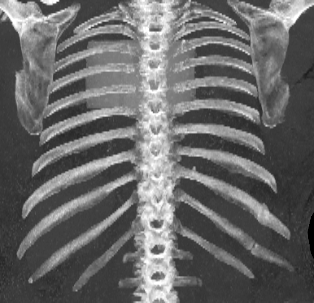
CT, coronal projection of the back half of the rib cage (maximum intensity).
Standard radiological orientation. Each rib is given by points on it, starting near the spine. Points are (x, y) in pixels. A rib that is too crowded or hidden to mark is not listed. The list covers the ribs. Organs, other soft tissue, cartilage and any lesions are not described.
Right 1st rib: (125, 7)
Right 2nd rib: (125, 17) (84, 26)
Right 3rd rib: (126, 29) (84, 35)
Right 4th rib: (125, 47) (104, 47) (83, 54)
Right 5th rib: (124, 67) (104, 67) (83, 73)
Right 6th rib: (124, 87) (104, 90) (83, 97)
Right 7th rib: (125, 109) (104, 112) (83, 118)
Right 8th rib: (125, 132) (104, 137) (83, 144)
Right 9th rib: (125, 155) (105, 163) (84, 172)
Right 10th rib: (126, 177) (106, 190) (85, 201)
Right 11th rib: (127, 203) (105, 223) (84, 238)
Right 12th rib: (126, 235) (105, 258) (85, 276)
Left 1st rib: (183, 8) (203, 7)
Left 2nd rib: (184, 17)
Left 3rd rib: (184, 29) (205, 24)
Left 4th rib: (184, 45) (204, 40) (225, 41)
Left 5th rib: (183, 64) (204, 59) (225, 61)
Left 6th rib: (183, 85) (203, 81) (224, 82)
Left 7th rib: (183, 106) (204, 102) (225, 106)
Left 8th rib: (183, 128) (204, 127) (225, 132)
Left 9th rib: (183, 150) (204, 152) (225, 160)
Left 10th rib: (184, 171) (205, 180) (227, 192)
Left 11th rib: (185, 196) (206, 211) (226, 225)
Left 12th rib: (185, 230) (205, 244) (226, 257)